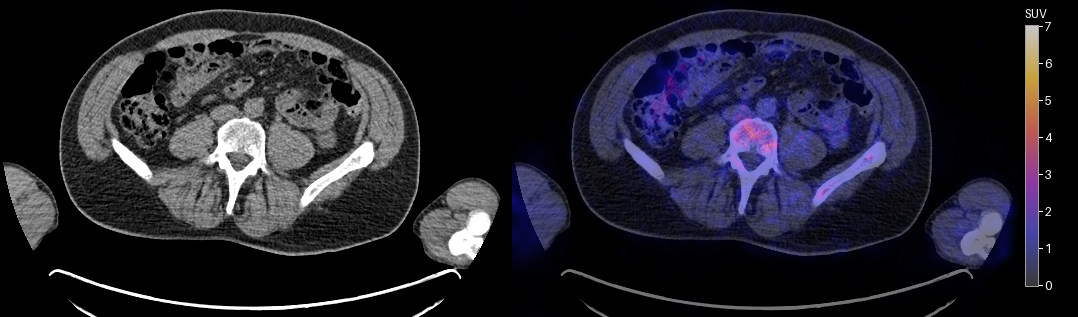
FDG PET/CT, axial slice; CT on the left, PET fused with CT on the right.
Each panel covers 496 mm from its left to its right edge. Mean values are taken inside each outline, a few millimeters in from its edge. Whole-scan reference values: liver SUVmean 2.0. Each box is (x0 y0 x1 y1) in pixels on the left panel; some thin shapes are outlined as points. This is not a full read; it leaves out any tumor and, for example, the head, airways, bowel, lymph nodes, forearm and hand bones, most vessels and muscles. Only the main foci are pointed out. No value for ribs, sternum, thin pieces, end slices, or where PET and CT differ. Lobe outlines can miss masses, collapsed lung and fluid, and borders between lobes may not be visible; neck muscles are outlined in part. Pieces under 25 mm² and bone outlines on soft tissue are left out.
Lower abdomen, at the iliac crests.
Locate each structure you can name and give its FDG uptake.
Structures:
Aorta: (244 98 263 117); SUVmean 1.4, below the liver
Inferior vena cava: (211 105 237 120); SUVmean 1.3, below the liver
Left deep back muscles: (240 181 296 234); SUVmean 0.7
Right deep back muscles: (161 170 225 224); SUVmean 0.6
Left gluteus medius: (318 174 356 201)
Left psoas: (269 124 310 167); SUVmean 0.9
Right psoas: (171 116 214 157); SUVmean 0.6
Left ilium: outline 366,141 373,144 370,163 349,170 301,206 304,190 342,164; SUVmean 1.6
Right ilium: outline 112,138 148,167 150,180 141,177 133,167 123,161 112,146; SUVmean 1.2
Vertebra: outline 232,119 248,119 260,125 263,158 268,172 257,167 256,172 243,179 229,214 226,210 231,197 228,174 220,167 219,161 204,161 217,149 220,128; SUVmean 2.3